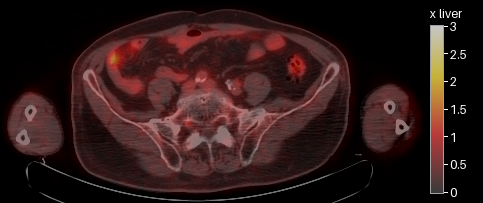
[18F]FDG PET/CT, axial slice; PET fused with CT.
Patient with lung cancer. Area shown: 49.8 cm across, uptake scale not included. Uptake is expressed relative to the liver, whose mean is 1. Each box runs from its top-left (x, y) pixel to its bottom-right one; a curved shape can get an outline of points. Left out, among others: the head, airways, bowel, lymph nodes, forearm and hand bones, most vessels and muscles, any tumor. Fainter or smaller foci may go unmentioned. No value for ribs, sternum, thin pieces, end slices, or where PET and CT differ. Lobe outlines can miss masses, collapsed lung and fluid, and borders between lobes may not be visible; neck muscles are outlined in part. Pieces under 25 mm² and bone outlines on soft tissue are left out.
Pelvis.
Structures:
- Left iliac artery: (225, 80) to (239, 93)
- Right common iliac artery: (196, 70) to (206, 82)
- Left iliac vein: (200, 80) to (215, 88)
- Right iliac vein: (182, 81) to (195, 92)
- Left deep back muscles: (216, 148) to (238, 170); mean uptake 0.3 times the liver's
- Right deep back muscles: (183, 149) to (206, 174); mean uptake 0.3 times the liver's
- Left gluteus maximus: (256, 145) to (278, 163)
- Right gluteus maximus: (136, 154) to (164, 174); mean uptake 0.3 times the liver's
- Left gluteus medius: outline (332, 82) (335, 83) (334, 91) (318, 114) (288, 138) (272, 143) (265, 141) (266, 135) (280, 121) (308, 107); mean uptake 0.3 times the liver's
- Right gluteus medius: outline (86, 89) (116, 120) (149, 138) (156, 150) (143, 151) (120, 142) (93, 110); mean uptake 0.3 times the liver's
- Left psoas: (243, 74) to (268, 102); mean uptake 0.3 times the liver's
- Left iliacus: outline (321, 74) (315, 89) (302, 102) (277, 110) (266, 107) (277, 99) (297, 99)
- Right psoas: (148, 78) to (173, 107); mean uptake 0.4 times the liver's
- Right iliopsoas: outline (105, 90) (116, 99) (124, 111) (150, 112) (152, 115) (146, 119) (139, 119) (120, 112) (105, 94)
- Left ilium: outline (332, 63) (338, 66) (334, 78) (306, 105) (272, 123) (261, 136) (250, 162) (243, 165) (239, 153) (243, 138) (257, 125) (263, 113) (285, 113) (305, 103) (315, 93); mean uptake 0.3 times the liver's
- Right ilium: outline (89, 69) (93, 72) (103, 96) (117, 112) (136, 123) (151, 120) (159, 136) (177, 151) (181, 159) (179, 170) (167, 165) (158, 146) (141, 128) (119, 118) (110, 110) (83, 78); mean uptake 0.3 times the liver's
- Sacrum: (152, 109) to (181, 143) and (234, 108) to (264, 134) and (218, 132) to (231, 143); mean uptake 0.3 times the liver's
- Vertebra: (181, 95) to (229, 124) and (201, 127) to (220, 146)